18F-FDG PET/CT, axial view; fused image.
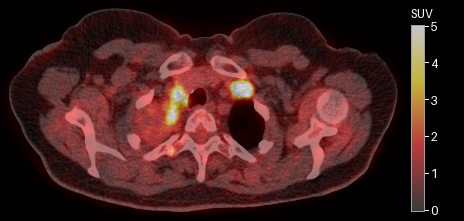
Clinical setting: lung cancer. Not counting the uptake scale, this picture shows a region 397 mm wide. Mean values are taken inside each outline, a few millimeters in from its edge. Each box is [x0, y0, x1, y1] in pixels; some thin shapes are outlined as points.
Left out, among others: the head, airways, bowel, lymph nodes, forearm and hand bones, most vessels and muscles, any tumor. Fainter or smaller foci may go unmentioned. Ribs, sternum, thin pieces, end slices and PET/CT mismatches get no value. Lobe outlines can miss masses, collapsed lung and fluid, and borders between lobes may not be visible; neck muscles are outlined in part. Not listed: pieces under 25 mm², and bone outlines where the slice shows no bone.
Lower neck and top of the chest.
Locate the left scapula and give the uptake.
Outline 313,116 337,130 319,140 324,158 318,174 309,177 314,163 312,151 308,145 295,144 292,138 308,129; mean SUV 1.4.
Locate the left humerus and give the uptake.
At [314, 89, 348, 127]; mean SUV 1.0.
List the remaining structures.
Right scapula: outline 75,106 86,111 97,137 119,154 96,152 96,176 88,171 90,160 82,129 66,118; mean SUV 1.3
Left clavicle: [212, 57, 246, 78]; mean SUV 1.0
Right lobe of the thyroid: [179, 72, 202, 95]; mean SUV 1.4
Vertebrae (parts of two levels): [186, 110, 216, 130] and [169, 136, 193, 155] and [190, 137, 216, 167] and [214, 137, 231, 158] and [198, 168, 203, 181]; mean SUV 1.6
Right ribs: [137, 91, 153, 107] and [129, 134, 140, 147] and [146, 136, 178, 159]
Upper lobe of the left lung: [229, 100, 262, 147]; mean SUV 0.3
Left lobe of the thyroid: [203, 73, 219, 87]
Left ribs: [255, 103, 268, 119] and [225, 136, 254, 161] and [258, 140, 271, 152]
Right paraspinal muscles: [166, 153, 196, 176]; mean SUV 0.9
Left paraspinal muscles: [207, 154, 233, 176]; mean SUV 1.0
Right clavicle: [159, 54, 190, 78]; mean SUV 1.0
A focus of increased uptake lies in the lower neck or upper chest, left of the midline, next to the left clavicle and the upper lobe of the left lung, at [231, 80, 252, 97]; peak above the display maximum of SUV 5. There is a focus of increased uptake in the lower neck or upper chest, right of the midline, next to the right lobe of the thyroid (peak above the display maximum of SUV 5), at [166, 86, 188, 124].